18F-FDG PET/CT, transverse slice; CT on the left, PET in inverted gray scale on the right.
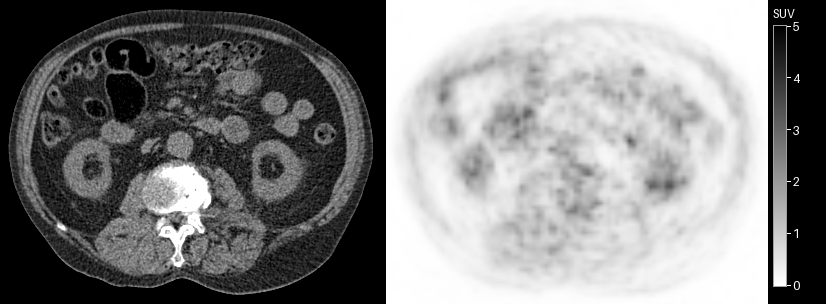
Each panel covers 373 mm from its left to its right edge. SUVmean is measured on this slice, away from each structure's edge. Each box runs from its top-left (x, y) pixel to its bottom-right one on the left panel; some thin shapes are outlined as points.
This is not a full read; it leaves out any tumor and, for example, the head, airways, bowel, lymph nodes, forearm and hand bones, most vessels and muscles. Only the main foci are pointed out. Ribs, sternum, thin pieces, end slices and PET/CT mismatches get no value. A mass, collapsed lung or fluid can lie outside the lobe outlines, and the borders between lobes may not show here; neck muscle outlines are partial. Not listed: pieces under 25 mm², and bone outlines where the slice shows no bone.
The slice passes through the abdomen.
On this slice:
Left kidney: (251, 140) to (301, 200); SUVmean 1.8
Right kidney: (64, 138) to (110, 197)
Pancreas: (136, 112) to (153, 125) and (156, 112) to (169, 117)
Aorta: (167, 130) to (192, 157); SUVmean 1.5
Inferior vena cava: (141, 138) to (153, 152)
Left deep back muscles: (188, 226) to (257, 273); SUVmean 0.7
Right deep back muscles: (99, 232) to (170, 271); SUVmean 1.0
Left psoas: (214, 172) to (241, 211); SUVmean 0.7
Right psoas: (122, 178) to (143, 220); SUVmean 1.0
Vertebrae (parts of two levels): outline (168, 167) (183, 168) (202, 180) (204, 197) (193, 211) (200, 215) (198, 219) (203, 224) (203, 233) (188, 222) (190, 210) (178, 205) (190, 196) (182, 191) (181, 183) (172, 177) (158, 176) and (156, 218) to (164, 229) and outline (187, 224) (193, 231) (184, 237) (180, 246) (183, 262) (174, 265) (171, 258) (176, 246) (169, 237) (159, 234) (165, 226) (177, 234) (181, 227); SUVmean 1.3
Right rib: (57, 223) to (64, 228)